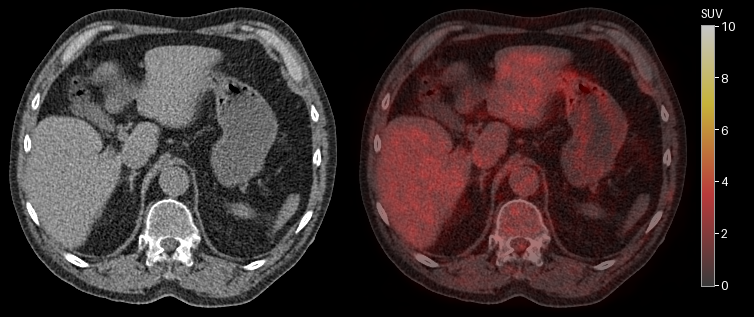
18F-FDG PET/CT, transverse slice; CT on the left, PET fused with CT on the right.
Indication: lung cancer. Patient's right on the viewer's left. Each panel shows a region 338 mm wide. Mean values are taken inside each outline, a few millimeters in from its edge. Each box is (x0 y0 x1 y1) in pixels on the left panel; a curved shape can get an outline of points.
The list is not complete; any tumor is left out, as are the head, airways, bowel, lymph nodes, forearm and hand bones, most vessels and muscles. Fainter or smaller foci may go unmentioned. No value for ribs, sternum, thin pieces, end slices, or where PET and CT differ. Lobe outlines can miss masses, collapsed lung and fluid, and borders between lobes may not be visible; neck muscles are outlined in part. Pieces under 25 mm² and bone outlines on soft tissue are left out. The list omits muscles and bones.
Abdomen.
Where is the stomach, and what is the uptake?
At (200 71 276 187); SUVmean 1.4, below the liver.
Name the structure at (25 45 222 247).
Liver, SUVmean 2.0.
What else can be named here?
Gallbladder: (70 97 112 129); SUVmean 0.9, below the liver
Right adrenal gland: (125 170 138 192)
Spleen: (227 202 255 218) and (276 200 295 223)
Inferior vena cava: (124 150 149 169); SUVmean 2.0, similar to the liver
Portal and splenic vein: (120 131 127 139)
Aorta: (159 167 189 196); SUVmean 1.8, similar to the liver